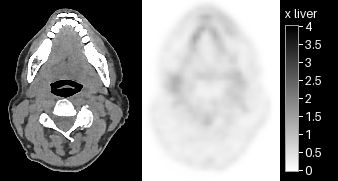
18F-FDG PET/CT, axial slice; CT on the left, PET in inverted gray scale on the right.
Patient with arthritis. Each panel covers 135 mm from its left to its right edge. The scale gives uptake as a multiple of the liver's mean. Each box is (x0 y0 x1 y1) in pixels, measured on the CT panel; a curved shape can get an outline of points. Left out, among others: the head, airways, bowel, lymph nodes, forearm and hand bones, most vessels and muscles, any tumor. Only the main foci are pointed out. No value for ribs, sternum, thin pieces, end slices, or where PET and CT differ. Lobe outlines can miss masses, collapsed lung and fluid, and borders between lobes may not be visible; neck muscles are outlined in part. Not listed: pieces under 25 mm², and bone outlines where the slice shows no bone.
Level of the middle cervical spine.
The cervical vertebrae (parts of two levels) are at (54 99 72 113) and (51 110 58 115) and (77 110 87 116) and (73 111 92 129) and (39 114 52 126).